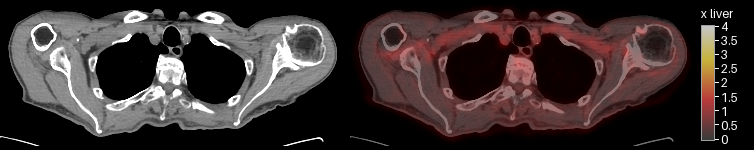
FDG PET/CT, transverse slice; left: CT; right: fused PET/CT.
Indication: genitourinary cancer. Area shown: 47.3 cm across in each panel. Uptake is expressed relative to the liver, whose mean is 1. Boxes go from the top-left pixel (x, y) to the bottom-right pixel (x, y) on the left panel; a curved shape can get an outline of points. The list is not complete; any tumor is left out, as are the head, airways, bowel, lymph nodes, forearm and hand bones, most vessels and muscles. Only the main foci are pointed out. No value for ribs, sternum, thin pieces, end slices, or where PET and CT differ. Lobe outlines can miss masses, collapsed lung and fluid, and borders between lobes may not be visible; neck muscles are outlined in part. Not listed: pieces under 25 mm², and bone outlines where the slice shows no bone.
Thoracic level.
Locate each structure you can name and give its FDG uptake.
Left upper lobe, (181, 35) to (243, 101), mean uptake 0.1 times the liver's. The right upper lobe is at (98, 35) to (165, 98), mean uptake 0.1 times the liver's. Left deep back muscles (168, 100) to (188, 115): mean uptake 0.5 times the liver's. The right deep back muscles are at (140, 100) to (162, 113), mean uptake 0.5 times the liver's. The left clavicle is at (198, 12) to (223, 23), mean uptake 0.2 times the liver's. The right clavicle is at (124, 11) to (146, 22), mean uptake 0.3 times the liver's. Left humerus (282, 24) to (325, 65): mean uptake 0.2 times the liver's. The right humerus is at (31, 23) to (55, 51), mean uptake 0.2 times the liver's. Left scapula, outline (278, 43) (298, 68) (282, 67) (267, 88) (244, 108) (239, 122) (235, 124) (242, 109) (268, 83), mean uptake 0.5 times the liver's. Right scapula outline (58, 48) (63, 48) (70, 64) (72, 92) (80, 103) (91, 111) (100, 132) (96, 130) (93, 118) (82, 110) (71, 95) (66, 75) (52, 66) (49, 57): mean uptake 0.4 times the liver's. The vertebrae (parts of three levels) are at (162, 58) to (182, 68) and (159, 66) to (181, 84) and (142, 86) to (163, 104) and (174, 89) to (179, 94) and (179, 99) to (190, 107) and (160, 113) to (164, 119), mean uptake 0.7 times the liver's. The right ribs are at (112, 34) to (131, 43) and (89, 56) to (96, 71) and outline (152, 86) (151, 91) (121, 109) (114, 110) (106, 106) (128, 99) and (94, 88) to (102, 98). Left ribs: (210, 37) to (229, 48) and (245, 60) to (252, 74) and (183, 74) to (185, 81) and (228, 95) to (240, 105) and (192, 103) to (212, 112).